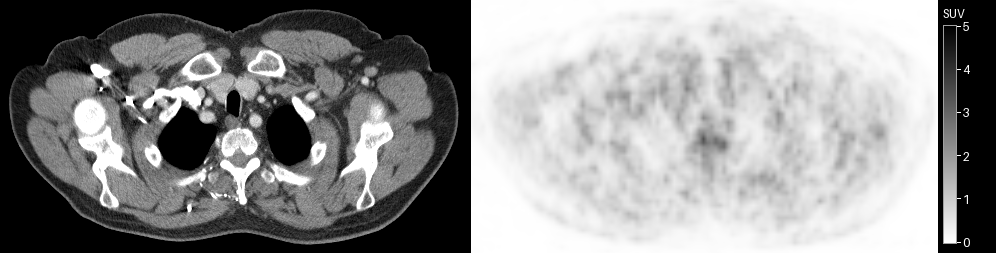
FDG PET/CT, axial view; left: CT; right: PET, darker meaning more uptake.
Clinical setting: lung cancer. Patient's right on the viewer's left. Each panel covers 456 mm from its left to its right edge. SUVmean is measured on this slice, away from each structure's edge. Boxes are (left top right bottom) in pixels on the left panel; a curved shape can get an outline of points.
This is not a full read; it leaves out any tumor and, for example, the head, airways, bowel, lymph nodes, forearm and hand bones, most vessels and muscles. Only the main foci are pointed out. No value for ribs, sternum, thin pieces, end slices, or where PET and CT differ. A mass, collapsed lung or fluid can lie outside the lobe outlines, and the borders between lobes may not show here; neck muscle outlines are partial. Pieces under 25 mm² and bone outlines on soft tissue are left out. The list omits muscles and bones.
The slice passes through the thoracic inlet.
Left upper lobe (268 108 310 162): SUVmean about 0.5. The right upper lobe is at (160 110 214 169), SUVmean about 0.5. The left thyroid lobe is at (235 77 259 98), SUVmean about 1.0. The right thyroid lobe is at (211 78 234 102), SUVmean about 1.6.